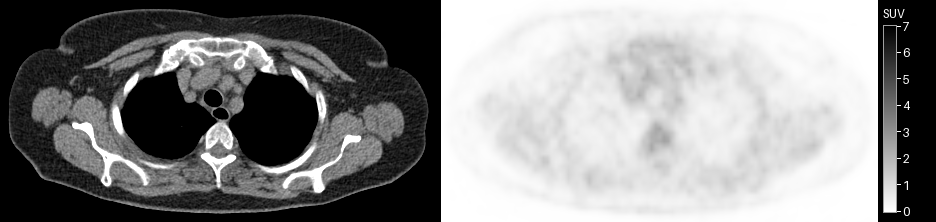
18F-FDG PET/CT, transverse slice; CT on the left, PET in inverted gray scale on the right.
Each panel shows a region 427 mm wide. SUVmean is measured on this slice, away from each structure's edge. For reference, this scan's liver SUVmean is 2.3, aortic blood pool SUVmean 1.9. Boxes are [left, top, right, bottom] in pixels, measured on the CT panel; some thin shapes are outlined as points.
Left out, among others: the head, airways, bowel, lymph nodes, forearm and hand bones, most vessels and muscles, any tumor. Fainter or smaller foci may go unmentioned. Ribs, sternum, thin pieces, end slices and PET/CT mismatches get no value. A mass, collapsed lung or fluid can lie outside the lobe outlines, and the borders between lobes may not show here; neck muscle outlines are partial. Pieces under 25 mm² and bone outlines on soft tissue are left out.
The slice passes through the chest.
| Structure | Location | Uptake |
|---|---|---|
| upper lobe of the left lung | [231, 74, 316, 164] | mean SUV 0.5, well below the liver |
| upper lobe of the right lung | [123, 74, 213, 157] | mean SUV 0.5, well below the liver |
| left lobe of the thyroid | [221, 84, 228, 90] | - |
| left paraspinal muscles | [223, 163, 251, 185] | mean SUV 0.8 |
| right paraspinal muscles | [181, 161, 213, 184] | mean SUV 0.8 |
| left clavicle | [234, 56, 245, 68] | - |
| right clavicle | [188, 53, 203, 65] | - |
| left scapula | outline 347,135 357,135 360,139 348,143 340,157 322,171 323,188 320,191 314,189 312,181 306,176 298,176 284,185 291,173 309,171 333,160 | - |
| right scapula | outline 82,122 91,125 95,141 101,148 133,162 144,180 125,162 115,161 110,167 110,183 105,184 102,181 104,161 101,155 93,147 89,136 73,126 | - |
| sternum | [190, 37, 245, 56] | - |
| vertebra | [206, 123, 233, 148] and outline 206,152 215,158 234,155 233,160 220,168 219,180 214,168 201,157 201,154 | mean SUV 2.1 |
| right ribs | [155, 40, 190, 74] and [124, 75, 137, 96] and [114, 106, 123, 134] and [152, 165, 165, 167] | - |
| left ribs | [244, 41, 275, 73] and [292, 68, 308, 90] and [317, 92, 325, 120] and [263, 146, 314, 171] | - |